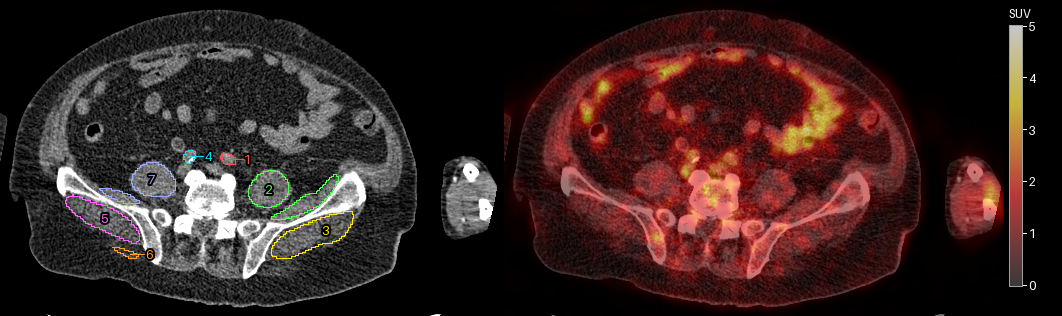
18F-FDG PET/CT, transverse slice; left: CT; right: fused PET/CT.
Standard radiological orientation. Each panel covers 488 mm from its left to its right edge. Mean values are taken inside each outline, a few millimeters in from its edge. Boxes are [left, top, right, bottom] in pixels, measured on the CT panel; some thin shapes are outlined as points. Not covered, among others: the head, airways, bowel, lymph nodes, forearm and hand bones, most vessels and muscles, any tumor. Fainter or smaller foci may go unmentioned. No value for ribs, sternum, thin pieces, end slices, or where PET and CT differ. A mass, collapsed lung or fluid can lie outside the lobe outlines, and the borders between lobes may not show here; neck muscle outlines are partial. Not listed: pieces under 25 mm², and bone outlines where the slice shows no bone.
The slice passes through the pelvis.
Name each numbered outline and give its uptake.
1: left iliac artery
2: left psoas and iliacus, SUVmean about 1.1
3: left gluteus medius, SUVmean about 1.0
4: right iliac artery
5: right gluteus medius, SUVmean about 1.0
6: right gluteus maximus
7: right psoas and iliacus, SUVmean about 1.2
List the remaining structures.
Left iliac vein: [206, 164, 227, 175]
Right iliac vein: [176, 162, 188, 176]
Left deep back muscles: [209, 244, 239, 276]; SUVmean about 0.9
Right deep back muscles: [165, 236, 196, 270]; SUVmean about 1.2
Left gluteus maximus: [272, 262, 299, 273]
Left ilium: outline 351,168 364,185 365,196 359,207 314,216 280,230 268,245 256,272 243,278 249,242 258,237 269,222 284,224 315,210 331,195 343,173; SUVmean about 1.4
Right ilium: outline 62,167 70,167 103,196 125,205 145,208 159,233 159,263 149,260 139,225 124,210 70,190 66,190 64,195 60,193 57,174; SUVmean about 1.4
Sacrum: [220, 219, 259, 238] and [152, 208, 171, 226] and [174, 213, 199, 226]; SUVmean about 1.8
Vertebra: [185, 171, 235, 215] and [179, 224, 191, 232] and [216, 227, 230, 238]; SUVmean about 2.1